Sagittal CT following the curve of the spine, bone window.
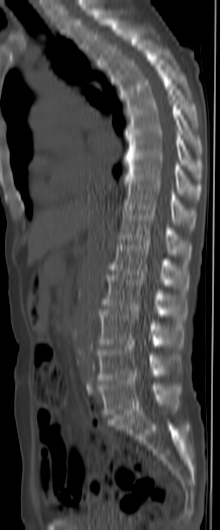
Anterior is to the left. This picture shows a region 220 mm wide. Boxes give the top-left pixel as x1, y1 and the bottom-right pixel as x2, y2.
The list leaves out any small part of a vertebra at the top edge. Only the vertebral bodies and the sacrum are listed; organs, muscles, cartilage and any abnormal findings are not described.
[{"structure": "T1", "location": "x1=42 y1=0 x2=59 y2=11 (only partly shown)"}, {"structure": "T2", "location": "x1=51 y1=10 x2=72 y2=30"}, {"structure": "T3", "location": "x1=69 y1=25 x2=90 y2=44"}, {"structure": "T4", "location": "x1=87 y1=38 x2=109 y2=60"}, {"structure": "T5", "location": "x1=102 y1=50 x2=127 y2=75"}, {"structure": "T6", "location": "x1=118 y1=68 x2=143 y2=91"}, {"structure": "T7", "location": "x1=128 y1=85 x2=152 y2=109"}, {"structure": "T8", "location": "x1=130 y1=110 x2=159 y2=129"}, {"structure": "T9", "location": "x1=129 y1=135 x2=160 y2=154"}, {"structure": "T10", "location": "x1=129 y1=155 x2=160 y2=179"}, {"structure": "T11", "location": "x1=125 y1=185 x2=158 y2=209"}, {"structure": "T12", "location": "x1=121 y1=215 x2=151 y2=239"}, {"structure": "L1", "location": "x1=114 y1=245 x2=146 y2=274"}, {"structure": "L2", "location": "x1=105 y1=275 x2=139 y2=309"}, {"structure": "L3", "location": "x1=101 y1=313 x2=134 y2=344"}, {"structure": "L4", "location": "x1=98 y1=350 x2=135 y2=379"}, {"structure": "L5", "location": "x1=101 y1=380 x2=136 y2=414"}, {"structure": "sacrum and coccyx", "location": "x1=108 y1=400 x2=194 y2=519"}]